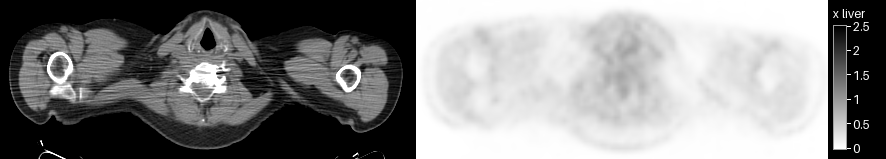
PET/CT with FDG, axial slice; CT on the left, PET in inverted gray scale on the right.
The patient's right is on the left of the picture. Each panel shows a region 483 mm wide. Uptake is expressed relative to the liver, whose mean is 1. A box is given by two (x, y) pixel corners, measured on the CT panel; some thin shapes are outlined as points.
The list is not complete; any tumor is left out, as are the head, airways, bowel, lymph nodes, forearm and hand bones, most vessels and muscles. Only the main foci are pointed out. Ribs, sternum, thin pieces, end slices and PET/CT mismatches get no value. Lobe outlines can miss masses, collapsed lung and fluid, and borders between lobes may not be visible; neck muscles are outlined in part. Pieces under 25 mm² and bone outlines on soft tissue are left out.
Middle of the neck.
Structures:
Left deep back muscles (part): (209, 99)-(230, 119); mean uptake 0.5 times the liver's
Right deep back muscles (part): (170, 95)-(194, 117); mean uptake 0.5 times the liver's
Left humerus: (337, 64)-(360, 91); mean uptake 0.1 times the liver's
Right humerus: (47, 51)-(71, 84); mean uptake 0.2 times the liver's
Right scapula: (52, 83)-(69, 93)
Cervical vertebrae (parts of two levels): (196, 63)-(218, 71) and (220, 63)-(228, 70) and (179, 70)-(225, 92) and (180, 88)-(192, 93) and (198, 98)-(208, 101)